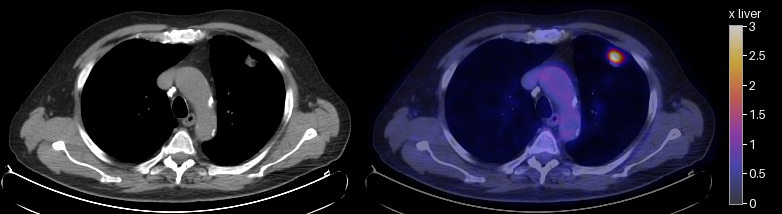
FDG PET/CT, axial view; CT on the left, PET fused with CT on the right.
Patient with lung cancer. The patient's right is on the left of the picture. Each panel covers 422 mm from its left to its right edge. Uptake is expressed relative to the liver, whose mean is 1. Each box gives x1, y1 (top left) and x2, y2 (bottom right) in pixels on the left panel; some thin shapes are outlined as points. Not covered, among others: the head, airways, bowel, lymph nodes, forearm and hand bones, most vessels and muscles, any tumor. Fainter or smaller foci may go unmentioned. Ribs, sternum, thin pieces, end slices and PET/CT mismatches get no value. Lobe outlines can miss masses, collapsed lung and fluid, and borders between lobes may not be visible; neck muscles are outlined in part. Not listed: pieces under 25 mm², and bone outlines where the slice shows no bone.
The slice passes through the chest.
The lower lobe of the left lung is at x1=202 y1=141 x2=256 y2=164, about 0.2 x liver. Upper lobe of the left lung, x1=210 y1=36 x2=283 y2=150, about 0.2 x liver. The upper lobe of the right lung is at x1=82 y1=39 x2=189 y2=160, about 0.2 x liver. Aorta x1=175 y1=66 x2=217 y2=140: about 0.8 x liver. Left paraspinal muscles, x1=184 y1=168 x2=208 y2=184, about 0.4 x liver. Right paraspinal muscles x1=149 y1=169 x2=174 y2=183: about 0.4 x liver. Left scapula: outline 308,129 314,130 315,135 305,139 287,156 276,163 268,165 261,175 249,176 292,151. Right scapula: outline 58,141 64,143 68,154 73,159 104,173 118,176 120,179 101,180 100,174 95,169 73,161 64,150 55,149 53,144. The sternum is at x1=165 y1=29 x2=197 y2=43. Vertebrae (parts of two levels) x1=167 y1=131 x2=193 y2=153 and x1=164 y1=157 x2=174 y2=164 and x1=182 y1=160 x2=192 y2=165 and x1=164 y1=162 x2=193 y2=183 and x1=151 y1=168 x2=160 y2=173: about 0.6 x liver. The right ribs are at x1=78 y1=64 x2=91 y2=89 and outline 81,130 91,142 104,153 104,156 108,161 101,159 88,146 81,134 and outline 165,147 166,154 164,157 157,161 150,169 141,171 136,169 137,166 153,159. The left ribs are at x1=269 y1=55 x2=283 y2=71 and x1=284 y1=92 x2=292 y2=122 and outline 264,152 264,155 257,162 239,173 215,174 208,171 210,166 242,166.
There is a focus of increased uptake in the left lung field, in or next to the upper lobe of the left lung (peak above the display maximum of 3 x liver), at x1=243 y1=49 x2=259 y2=63.